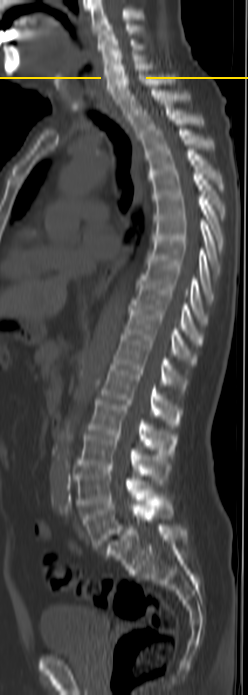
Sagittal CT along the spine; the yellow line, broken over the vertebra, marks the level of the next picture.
Level: C6.
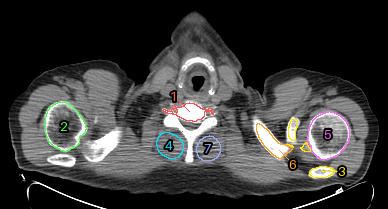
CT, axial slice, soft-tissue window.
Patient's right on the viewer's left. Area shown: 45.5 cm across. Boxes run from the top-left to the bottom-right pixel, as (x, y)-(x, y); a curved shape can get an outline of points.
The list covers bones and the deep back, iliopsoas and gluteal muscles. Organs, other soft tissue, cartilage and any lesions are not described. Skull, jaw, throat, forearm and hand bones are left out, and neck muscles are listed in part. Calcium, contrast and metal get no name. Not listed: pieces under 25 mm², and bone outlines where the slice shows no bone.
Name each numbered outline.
1: C6 vertebra
2: right humerus
3: left scapula
4: right deep back muscles (part)
5: left humerus
6: left clavicle
7: left deep back muscles (part)
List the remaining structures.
Part of C7: outline (168, 115) (173, 116) (190, 132) (209, 118) (213, 117) (216, 120) (215, 124) (207, 126) (192, 141) (191, 161) (185, 160) (188, 139) (177, 126) (165, 124) (164, 119)
Right clavicle: (85, 132)-(116, 160)
Right scapula: (49, 151)-(75, 166)